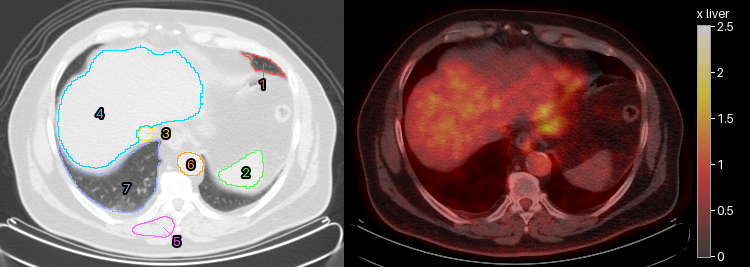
FDG PET/CT, axial slice (lung window); CT on the left, PET fused with CT on the right.
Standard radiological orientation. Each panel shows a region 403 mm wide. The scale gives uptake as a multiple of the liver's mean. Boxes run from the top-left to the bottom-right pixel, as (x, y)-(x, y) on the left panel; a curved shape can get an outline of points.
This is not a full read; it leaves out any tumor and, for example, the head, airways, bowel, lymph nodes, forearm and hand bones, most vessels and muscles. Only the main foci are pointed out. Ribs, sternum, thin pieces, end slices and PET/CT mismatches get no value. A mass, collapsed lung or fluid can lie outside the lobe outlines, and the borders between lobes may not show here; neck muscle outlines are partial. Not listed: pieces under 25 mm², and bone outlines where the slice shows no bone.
Level of the lung bases and upper abdomen.
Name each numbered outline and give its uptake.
1: left upper lobe
2: spleen, mean uptake 0.5 times the liver's
3: inferior vena cava
4: liver, here 0.9 times the whole liver's mean
5: right deep back muscles, mean uptake 0.3 times the liver's
6: aorta, mean uptake 0.9 times the liver's
7: right lower lobe, mean uptake 0.3 times the liver's
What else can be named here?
Left lower lobe: outline (203, 157) (217, 183) (237, 193) (258, 193) (275, 180) (267, 192) (254, 202) (231, 211) (219, 211) (205, 202) (199, 192) (199, 184) (204, 177); mean uptake 0.4 times the liver's
Right middle lobe: outline (94, 44) (101, 44) (89, 53) (83, 69) (66, 81) (57, 97) (55, 90) (68, 64)
Stomach: (199, 122)-(213, 135)
Left deep back muscles: (182, 215)-(224, 236); mean uptake 0.4 times the liver's
Vertebrae (parts of two levels): (156, 173)-(192, 216) and (172, 213)-(184, 222)
Right ribs: (52, 63)-(64, 88) and (48, 121)-(56, 152) and outline (72, 190) (76, 190) (92, 205) (120, 222) (111, 223) (98, 217) (76, 197) and (138, 195)-(163, 221)
Left ribs: (260, 49)-(265, 54) and (288, 72)-(297, 93) and (292, 122)-(299, 148) and outline (282, 177) (284, 179) (274, 195) (259, 209) (248, 216) (243, 216) (253, 209) and (192, 194)-(220, 218)